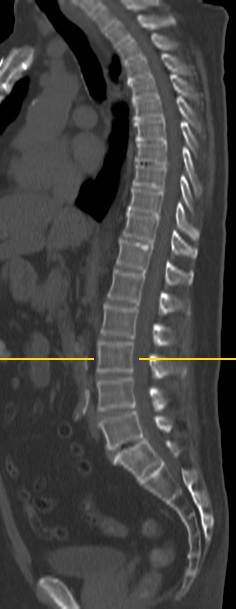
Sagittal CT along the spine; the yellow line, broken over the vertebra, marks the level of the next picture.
The slice is at L3.
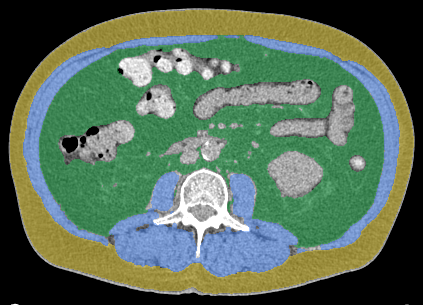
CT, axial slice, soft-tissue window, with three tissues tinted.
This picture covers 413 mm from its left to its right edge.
Cross-sectional areas at the third lumbar vertebra:
Green: visceral fat, 353 cm²
Blue: skeletal muscle, 165 cm²
Yellow: subcutaneous fat, 214 cm²